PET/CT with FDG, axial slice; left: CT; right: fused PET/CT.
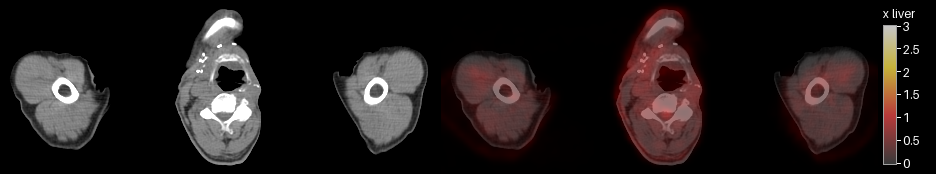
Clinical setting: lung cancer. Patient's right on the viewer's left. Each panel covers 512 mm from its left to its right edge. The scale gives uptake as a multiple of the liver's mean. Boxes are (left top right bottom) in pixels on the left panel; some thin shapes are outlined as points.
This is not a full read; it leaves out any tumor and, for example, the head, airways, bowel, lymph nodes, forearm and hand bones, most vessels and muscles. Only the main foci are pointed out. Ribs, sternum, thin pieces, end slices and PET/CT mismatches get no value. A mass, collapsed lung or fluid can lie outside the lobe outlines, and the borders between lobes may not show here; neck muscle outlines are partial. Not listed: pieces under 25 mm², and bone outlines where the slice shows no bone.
Level of the middle cervical spine.
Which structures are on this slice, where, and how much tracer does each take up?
| Structure | Location | Uptake |
|---|---|---|
| left humerus | (365 77 387 104) | mean uptake 0.4 times the liver's |
| right humerus | (52 78 77 103) | mean uptake 0.3 times the liver's |
| cervical vertebrae (parts of two levels) | (213 93 233 111) and (234 100 249 114) and (212 102 216 111) and (229 102 234 111) and (200 109 211 117) and (222 111 250 133) and (205 114 217 120) | - |